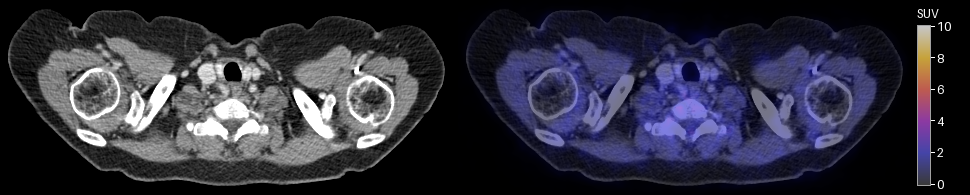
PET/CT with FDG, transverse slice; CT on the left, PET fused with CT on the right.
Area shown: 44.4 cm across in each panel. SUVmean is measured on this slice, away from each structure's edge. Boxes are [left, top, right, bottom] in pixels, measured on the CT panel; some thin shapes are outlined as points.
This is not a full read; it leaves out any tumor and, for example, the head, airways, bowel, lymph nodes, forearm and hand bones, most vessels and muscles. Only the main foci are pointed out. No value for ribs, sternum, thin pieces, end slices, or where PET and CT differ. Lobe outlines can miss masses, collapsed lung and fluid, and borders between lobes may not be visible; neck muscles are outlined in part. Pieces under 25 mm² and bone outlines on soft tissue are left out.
The slice passes through the thoracic inlet.
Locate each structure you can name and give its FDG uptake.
Left lobe of the thyroid: [242, 63, 251, 81]. The right lobe of the thyroid is at [215, 63, 222, 77]. Left paraspinal muscles, [236, 135, 262, 157], mean SUV 1.5. Right paraspinal muscles [198, 135, 223, 157]: mean SUV 1.5. Left clavicle outline 296,91 302,92 319,110 323,120 335,129 336,135 332,139 326,139 311,126 296,100: mean SUV 0.6. The right clavicle is at outline 167,76 173,77 174,82 161,107 144,128 133,131 132,128 145,114 155,89, mean SUV 0.6. Left humerus [347, 75, 393, 126]: mean SUV 0.7. The right humerus is at [70, 68, 119, 120], mean SUV 0.6. The left scapula is at [358, 132, 383, 147] and [320, 96, 334, 125]. Right scapula [123, 94, 144, 127] and [77, 128, 104, 145]: mean SUV 1.2. Vertebrae (parts of two levels) [213, 100, 249, 117] and [255, 114, 263, 119] and [193, 120, 222, 134] and [244, 121, 268, 133] and [235, 126, 254, 140] and [213, 127, 226, 139]: mean SUV 2.2. Right rib at [187, 124, 192, 130].